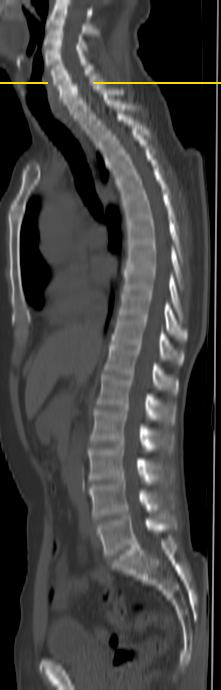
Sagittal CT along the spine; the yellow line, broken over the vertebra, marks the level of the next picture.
The line crosses the C6 vertebral body.
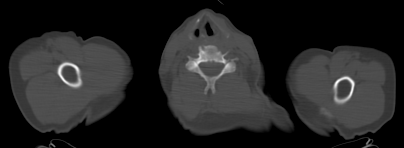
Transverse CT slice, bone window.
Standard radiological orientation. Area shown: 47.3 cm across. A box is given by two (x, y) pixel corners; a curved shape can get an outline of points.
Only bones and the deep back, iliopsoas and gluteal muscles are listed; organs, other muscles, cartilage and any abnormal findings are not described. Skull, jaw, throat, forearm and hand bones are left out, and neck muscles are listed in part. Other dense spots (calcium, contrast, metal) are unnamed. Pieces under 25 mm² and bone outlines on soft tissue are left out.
Part of C5 at (204, 46)-(215, 49). C6 vertebra: outline (200, 47) (208, 53) (227, 53) (223, 57) (226, 60) (236, 58) (233, 61) (234, 70) (215, 80) (213, 92) (210, 88) (205, 92) (205, 79) (186, 67) (188, 56) (197, 58). The left humerus is at (333, 75)-(354, 104). The right humerus is at (57, 61)-(81, 88). Left deep back muscles (part) at (217, 85)-(229, 102). The right deep back muscles (part) are at (186, 85)-(200, 101).